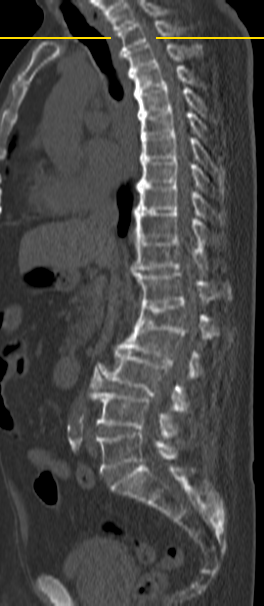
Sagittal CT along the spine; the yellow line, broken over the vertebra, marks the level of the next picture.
Level: T2.
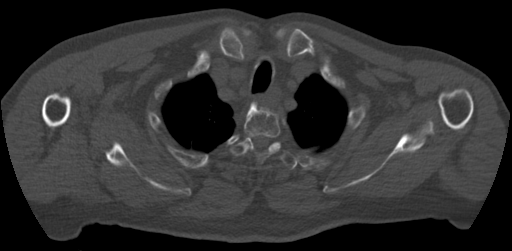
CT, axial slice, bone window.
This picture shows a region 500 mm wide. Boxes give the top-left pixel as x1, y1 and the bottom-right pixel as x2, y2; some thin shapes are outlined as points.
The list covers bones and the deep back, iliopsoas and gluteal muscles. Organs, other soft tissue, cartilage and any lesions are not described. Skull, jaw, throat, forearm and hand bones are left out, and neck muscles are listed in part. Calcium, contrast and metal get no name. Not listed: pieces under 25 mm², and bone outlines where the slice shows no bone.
Anatomy:
T2 vertebra: x1=244 y1=103 x2=280 y2=137 and x1=256 y1=146 x2=280 y2=168
Part of T3: x1=229 y1=138 x2=252 y2=156 and x1=281 y1=152 x2=297 y2=168 and x1=270 y1=143 x2=280 y2=147
Left 1st rib: x1=321 y1=64 x2=344 y2=88
Left 2nd rib: x1=348 y1=107 x2=364 y2=129
Left 3rd rib: x1=301 y1=156 x2=327 y2=166
Right 1st rib: x1=188 y1=52 x2=208 y2=77
Right 2nd rib: x1=155 y1=81 x2=171 y2=99
Right 3rd rib: x1=149 y1=113 x2=160 y2=131 and x1=227 y1=135 x2=239 y2=145
Right 4th rib: x1=169 y1=147 x2=208 y2=168
Sternum: x1=275 y1=29 x2=288 y2=40 and x1=238 y1=28 x2=250 y2=39
Left clavicle: x1=284 y1=29 x2=317 y2=55
Right clavicle: x1=216 y1=28 x2=246 y2=58
Left humerus: x1=438 y1=88 x2=473 y2=129
Right humerus: x1=42 y1=93 x2=70 y2=127
Left scapula: outline 429,118 433,123 433,133 428,134 417,149 392,156 369,177 353,185 333,193 324,190 325,185 339,187 339,184 358,179 377,168 405,133 417,130
Right scapula: outline 115,140 140,172 158,183 172,188 188,188 189,192 176,193 154,188 132,167 112,164 106,151
Left deep back muscles: x1=263 y1=160 x2=290 y2=188
Right deep back muscles: x1=218 y1=156 x2=251 y2=192